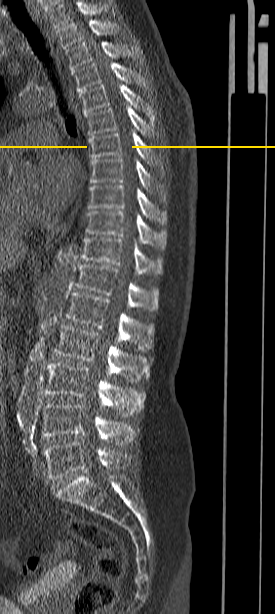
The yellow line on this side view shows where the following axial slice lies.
The line runs through the body of T7.
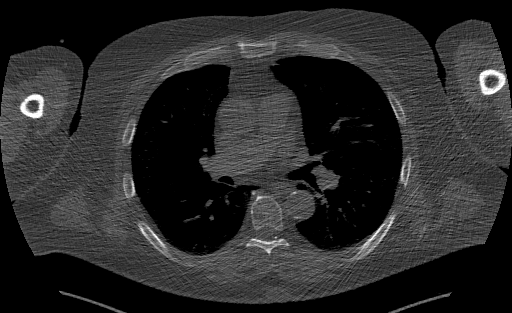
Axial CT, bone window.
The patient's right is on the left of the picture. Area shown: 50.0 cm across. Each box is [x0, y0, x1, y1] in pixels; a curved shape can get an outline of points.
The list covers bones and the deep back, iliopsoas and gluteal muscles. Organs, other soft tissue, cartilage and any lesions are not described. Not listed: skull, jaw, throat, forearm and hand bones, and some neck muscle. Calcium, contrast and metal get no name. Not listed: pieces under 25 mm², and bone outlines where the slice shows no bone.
T7 vertebra at [251, 196, 281, 229] and [246, 238, 287, 252]. Left 4th rib: [333, 50, 354, 61]. Left 5th rib at [389, 95, 404, 123]. Left 6th rib: [400, 158, 410, 186]. Left 7th rib at outline 392,214 392,222 379,242 360,257 350,260 357,253 356,248 364,244. Right 4th rib at [161, 68, 178, 78]. Right 5th rib at [123, 121, 134, 144]. The right 6th rib is at [123, 176, 135, 199]. Right 7th rib: outline 142,222 177,260 165,255 151,243 140,229. Sternum: [241, 41, 275, 57]. Left humerus: [477, 68, 505, 95]. Right humerus at [19, 94, 45, 118]. Left deep back muscles at [274, 249, 316, 274]. The right deep back muscles are at [223, 249, 265, 272].